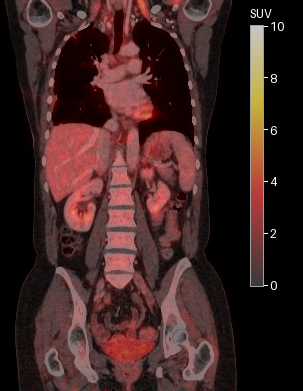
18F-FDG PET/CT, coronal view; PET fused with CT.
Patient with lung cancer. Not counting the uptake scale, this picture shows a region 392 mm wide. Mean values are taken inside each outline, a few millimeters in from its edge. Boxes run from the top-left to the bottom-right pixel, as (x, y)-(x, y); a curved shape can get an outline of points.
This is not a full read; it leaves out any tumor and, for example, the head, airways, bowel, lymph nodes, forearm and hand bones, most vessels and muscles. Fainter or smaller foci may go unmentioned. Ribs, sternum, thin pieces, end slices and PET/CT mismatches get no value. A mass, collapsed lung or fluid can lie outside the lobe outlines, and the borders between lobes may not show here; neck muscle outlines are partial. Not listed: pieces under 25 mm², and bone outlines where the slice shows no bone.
The plane lies in the middle of the trunk.
Left adrenal gland at (141, 156)-(146, 164). Urinary bladder (105, 342)-(152, 358): peak SUV 4.5 in this picture. Left kidney, (147, 181)-(169, 212) and (142, 170)-(152, 178), SUVmean 2.9, similar to the liver. Right kidney, (64, 179)-(101, 231), SUVmean 2.9, similar to the liver. Liver (44, 123)-(99, 201): SUVmean 2.8. The left lower lobe is at (138, 91)-(193, 143), SUVmean 0.6, well below the liver. The right lower lobe is at (53, 93)-(108, 125), SUVmean 0.7, well below the liver. The right middle lobe is at (54, 78)-(101, 97), SUVmean 0.6, well below the liver. Left upper lobe, (133, 20)-(188, 98), SUVmean 0.6, well below the liver. Right upper lobe (55, 31)-(107, 81): SUVmean 0.6, well below the liver. Pancreas, (157, 166)-(172, 180), SUVmean 1.6, below the liver. Spleen (161, 131)-(195, 190): SUVmean 2.1, below the liver. The stomach is at (143, 133)-(171, 161), SUVmean 2.5, similar to the liver. Left thyroid lobe at (123, 0)-(126, 7). Myocardium, (142, 104)-(150, 118), peak SUV 4.6 in this picture. The left atrium is at (105, 80)-(142, 110), SUVmean 1.8, below the liver. The aorta is at (126, 128)-(138, 171) and (119, 44)-(137, 55), SUVmean 1.8, below the liver. Left iliac vein (133, 271)-(153, 305): SUVmean 1.4, below the liver. The right iliac vein is at (96, 278)-(103, 294). Inferior vena cava, (93, 110)-(117, 174), SUVmean 1.8, below the liver. The portal and splenic vein is at (152, 162)-(170, 167). Pulmonary artery (102, 58)-(140, 81): SUVmean 2.0, below the liver. Right gluteus maximus: (36, 320)-(40, 343). The left gluteus medius is at (182, 268)-(211, 337), SUVmean 0.8. Right gluteus medius (40, 273)-(67, 348): SUVmean 0.8. Left gluteus minimus, outline (177, 291) (181, 293) (182, 303) (198, 331) (198, 337) (194, 337) (180, 314) (175, 299), SUVmean 1.5. Right gluteus minimus: outline (69, 307) (72, 312) (70, 313) (70, 321) (68, 322) (65, 337) (61, 343) (57, 343) (57, 338) (68, 321). Left psoas, (135, 196)-(157, 285), SUVmean 0.7. Left iliopsoas, (156, 267)-(174, 302), SUVmean 0.8. The right psoas is at (86, 198)-(106, 279), SUVmean 0.7. Right iliopsoas (67, 270)-(87, 300): SUVmean 0.8. The left ilium and acetabulum are at (162, 256)-(191, 356), SUVmean 1.0. The left inferior pubic (ischiopubic) ramus and ischium are at (154, 367)-(161, 376). The right ilium, acetabulum and ischium are at outline (55, 267) (61, 267) (64, 270) (73, 289) (84, 305) (87, 357) (89, 358) (89, 366) (98, 377) (94, 382) (88, 380) (87, 375) (76, 366) (74, 362) (76, 357) (69, 349) (67, 334) (73, 319) (74, 301) (67, 283) (58, 272) (55, 272), SUVmean 1.0. Sacrum, (105, 275)-(131, 287), SUVmean 2.0. Left clavicle: (151, 5)-(159, 13). The right clavicle is at (77, 11)-(84, 17). Left femur, (173, 330)-(213, 380), SUVmean 0.6. The right femur is at (44, 348)-(62, 376), SUVmean 0.4. Left humerus, (183, 0)-(210, 20), SUVmean 0.3. The right humerus is at (26, 0)-(51, 27), SUVmean 0.3. Left scapula: (173, 4)-(176, 8). Right scapula: (57, 11)-(62, 18). Vertebrae (parts of six levels), (114, 156)-(123, 164) and (111, 168)-(129, 184) and (108, 187)-(132, 204) and (106, 210)-(134, 225) and (105, 231)-(136, 248) and (104, 253)-(134, 271), SUVmean 2.5. The right ribs are at (78, 24)-(89, 29) and (64, 35)-(68, 40) and (55, 48)-(59, 54) and (52, 61)-(54, 68) and (49, 78)-(52, 86) and (47, 96)-(51, 103) and (47, 112)-(50, 120) and (45, 131)-(47, 139) and (41, 157)-(44, 165) and (44, 183)-(47, 191). Left ribs at (151, 23)-(161, 27) and (170, 33)-(176, 37) and (180, 49)-(184, 55) and (184, 64)-(188, 70) and (188, 81)-(191, 88) and (191, 99)-(193, 105) and (192, 117)-(195, 123) and (194, 136)-(197, 143) and (196, 160)-(198, 169) and (194, 185)-(195, 193).
On PET there is increased uptake at (121, 349)-(129, 353), in or next to the urinary bladder (peak SUV 4.5 in this picture). On PET there is increased uptake at (71, 205)-(73, 212), (76, 195)-(79, 197) and (83, 215)-(87, 220), in or next to the right kidney (brightest of these: peak SUV 4.8 in this picture).
Focal uptake in the lower neck, left of the midline, at (138, 0)-(144, 12): peak SUV 4.9 in this picture.